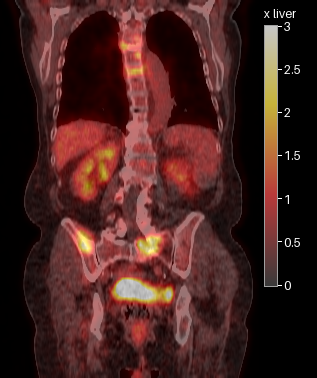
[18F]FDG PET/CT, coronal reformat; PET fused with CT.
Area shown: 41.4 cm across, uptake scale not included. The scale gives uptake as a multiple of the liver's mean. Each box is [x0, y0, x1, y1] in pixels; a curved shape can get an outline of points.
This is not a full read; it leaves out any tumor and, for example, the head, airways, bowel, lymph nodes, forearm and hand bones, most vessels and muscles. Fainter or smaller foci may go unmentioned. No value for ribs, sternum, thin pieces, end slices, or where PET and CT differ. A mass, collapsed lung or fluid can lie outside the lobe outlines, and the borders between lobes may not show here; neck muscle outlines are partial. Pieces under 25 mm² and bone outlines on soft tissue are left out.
The plane lies in the back part of the trunk.
[{"structure": "left kidney", "location": "[168, 169, 188, 193]"}, {"structure": "right kidney", "location": "[69, 141, 119, 199]", "uptake": "about 1.3 x liver"}, {"structure": "liver", "location": "[55, 122, 105, 171]", "uptake": "mean uptake on this slice 1.1 times the whole liver's mean"}, {"structure": "lower lobe of the left lung", "location": "[147, 37, 217, 130]", "uptake": "about 0.3 x liver"}, {"structure": "lower lobe of the right lung", "location": "[57, 50, 127, 130]", "uptake": "about 0.3 x liver"}, {"structure": "upper lobe of the left lung", "location": "[146, 12, 203, 77]", "uptake": "about 0.2 x liver"}, {"structure": "upper lobe of the right lung", "location": "[62, 12, 117, 96]", "uptake": "about 0.2 x liver"}, {"structure": "spleen", "location": "[163, 125, 215, 186] and [184, 166, 190, 171]", "uptake": "about 0.7 x liver"}, {"structure": "aorta", "location": "[145, 50, 171, 130]", "uptake": "about 0.7 x liver"}, {"structure": "left paraspinal muscles", "location": "[135, 0, 152, 11]", "uptake": "about 0.6 x liver"}, {"structure": "right paraspinal muscles", "location": "[112, 0, 128, 11]", "uptake": "about 0.5 x liver"}, {"structure": "left gluteus maximus", "location": "[220, 284, 233, 305] and [205, 356, 210, 368]"}, {"structure": "right gluteus maximus", "location": "[48, 278, 79, 371]", "uptake": "about 0.3 x liver"}, {"structure": "left gluteus medius", "location": "[195, 222, 234, 296]", "uptake": "about 0.3 x liver"}, {"structure": "right gluteus medius", "location": "[50, 228, 78, 286]", "uptake": "about 0.4 x liver"}, {"structure": "left psoas muscle", "location": "[156, 181, 166, 202]"}, {"structure": "right psoas muscle", "location": "[100, 175, 117, 215]", "uptake": "about 0.5 x liver"}, {"structure": "right iliacus muscle", "location": "[80, 228, 91, 236]"}, {"structure": "left iliac bone", "location": "[172, 212, 204, 277]", "uptake": "about 0.6 x liver"}, {"structure": "left pelvic bone", "location": "[175, 284, 190, 346]", "uptake": "about 0.4 x liver"}, {"structure": "right iliac bone", "location": "outline 62,219 69,219 74,227 86,237 86,240 92,241 94,244 94,255 97,265 100,266 100,274 94,280 89,280 87,275 84,274 81,253 74,243 73,237 62,227", "uptake": "about 0.7 x liver away from the focus"}, {"structure": "right pelvic bone", "location": "[90, 294, 102, 340]", "uptake": "about 0.5 x liver"}, {"structure": "sacrum", "location": "[95, 231, 174, 268]", "uptake": "about 0.6 x liver away from the focus"}, {"structure": "left scapula", "location": "outline 208,0 214,0 208,16 210,40 218,58 222,62 223,69 222,83 219,90 216,90 216,66 212,58 207,22 201,11 194,11 193,8 190,8 190,6 203,6", "uptake": "about 0.4 x liver"}, {"structure": "right scapula", "location": "outline 51,6 57,6 58,9 64,9 67,6 69,11 66,12 66,15 60,15 55,22 53,40 50,44 49,71 46,80 42,80 40,77 40,59 42,58 46,41 51,40", "uptake": "about 0.5 x liver"}, {"structure": "vertebrae (parts of 16 levels)", "location": "[128, 6, 135, 11] and [135, 6, 150, 18] and [114, 9, 130, 21] and [122, 25, 141, 43] and [123, 41, 141, 52] and [124, 50, 141, 65] and [126, 66, 143, 80] and [128, 78, 145, 93] and [131, 94, 146, 108] and [130, 112, 146, 124] and [126, 125, 148, 143] and [125, 141, 155, 155] and [125, 156, 155, 177] and [120, 172, 152, 190] and [114, 191, 122, 202] and [136, 191, 152, 218] and [136, 209, 149, 227] and [107, 212, 114, 221] and [117, 219, 124, 221] and [103, 222, 125, 233] and [140, 222, 152, 233]", "uptake": "about 0.8 x liver away from the focus"}, {"structure": "right ribs", "location": "[109, 12, 116, 15] and [71, 22, 80, 30] and [120, 22, 122, 27] and [61, 41, 66, 49] and [58, 56, 64, 68] and [56, 75, 61, 83] and [56, 87, 60, 99] and [53, 106, 58, 121] and [51, 128, 55, 136] and [51, 156, 53, 165]"}, {"structure": "left ribs", "location": "[149, 9, 161, 15] and [177, 12, 190, 24] and [193, 31, 200, 43] and [200, 50, 204, 58] and [203, 66, 207, 74] and [206, 78, 212, 90] and [211, 97, 218, 108] and [218, 119, 222, 130] and [216, 144, 219, 152]"}]
On PET there is increased uptake at [102, 172, 105, 177] and [107, 150, 110, 155], in or next to the right kidney (brightest of these: up to 2.1 x liver).
Focal uptake in the right iliac bone, at [79, 234, 89, 249]: up to 2.8 x liver. There is a focus of increased uptake at the edge of the sacrum (up to 2.8 x liver), at [138, 237, 158, 252]. Focal uptake in the spine, at [133, 69, 136, 71]: up to 2.1 x liver. A focus of increased uptake lies in the chest, right of the midline, next to the spine and the upper lobe of the right lung, at [120, 41, 122, 49]; up to 1.9 x liver. There is a focus of increased uptake in the chest, near the midline, next to the spine and the aorta (up to 1.6 x liver), at [142, 66, 144, 71]. There is a focus of increased uptake in the chest, near the midline, next to the spine and the lower lobe of the right lung (up to 1.4 x liver), at [125, 69, 127, 74]. Uptake next to a vertebra can come from degenerative change or muscle, though infection, inflammation or a tumor can look alike.
There is also increased uptake at [114, 278, 157, 302] and [162, 287, 171, 299] (brightest of these: peak above the display maximum of 3 x liver).